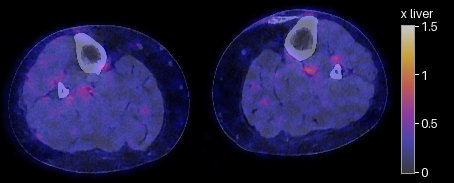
PET/CT with FDG, axial view; PET fused with CT.
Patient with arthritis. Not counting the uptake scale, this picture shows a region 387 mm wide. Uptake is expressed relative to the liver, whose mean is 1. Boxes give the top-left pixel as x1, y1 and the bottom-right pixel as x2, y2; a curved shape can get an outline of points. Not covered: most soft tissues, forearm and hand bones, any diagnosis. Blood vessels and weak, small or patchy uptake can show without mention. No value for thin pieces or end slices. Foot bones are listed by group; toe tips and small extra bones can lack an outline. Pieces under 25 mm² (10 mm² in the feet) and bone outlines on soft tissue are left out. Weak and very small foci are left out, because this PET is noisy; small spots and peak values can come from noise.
Lower legs.
The left fibula is at x1=330 y1=63 x2=341 y2=79. The right fibula is at x1=58 y1=81 x2=68 y2=97. Left tibia, x1=286 y1=15 x2=317 y2=60, about 0.1 x liver. Right tibia, x1=74 y1=32 x2=106 y2=74, about 0.2 x liver.